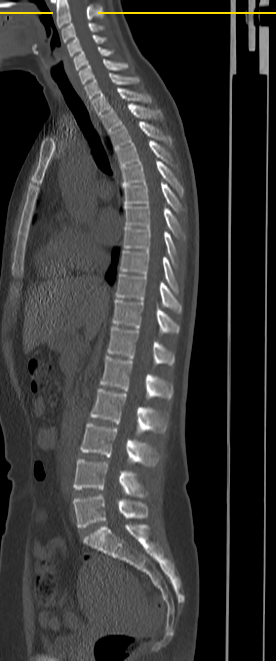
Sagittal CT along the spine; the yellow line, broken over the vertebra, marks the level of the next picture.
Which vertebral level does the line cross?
Level: C2.
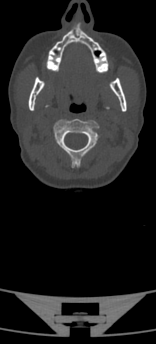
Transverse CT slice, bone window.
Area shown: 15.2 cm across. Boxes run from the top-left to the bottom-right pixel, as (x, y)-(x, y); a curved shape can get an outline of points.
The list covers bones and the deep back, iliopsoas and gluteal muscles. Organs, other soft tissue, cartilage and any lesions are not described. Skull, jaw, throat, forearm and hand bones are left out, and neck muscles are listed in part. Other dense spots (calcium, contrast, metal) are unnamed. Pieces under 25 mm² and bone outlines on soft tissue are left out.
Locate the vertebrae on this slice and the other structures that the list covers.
| Structure | Location |
|---|---|
| C2 vertebra | (53, 118)-(98, 166) |